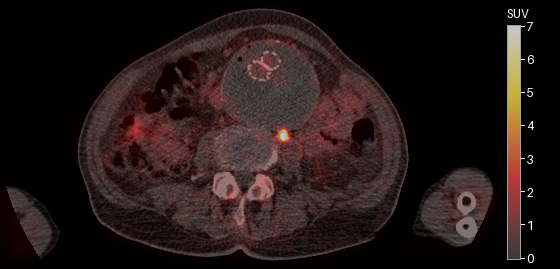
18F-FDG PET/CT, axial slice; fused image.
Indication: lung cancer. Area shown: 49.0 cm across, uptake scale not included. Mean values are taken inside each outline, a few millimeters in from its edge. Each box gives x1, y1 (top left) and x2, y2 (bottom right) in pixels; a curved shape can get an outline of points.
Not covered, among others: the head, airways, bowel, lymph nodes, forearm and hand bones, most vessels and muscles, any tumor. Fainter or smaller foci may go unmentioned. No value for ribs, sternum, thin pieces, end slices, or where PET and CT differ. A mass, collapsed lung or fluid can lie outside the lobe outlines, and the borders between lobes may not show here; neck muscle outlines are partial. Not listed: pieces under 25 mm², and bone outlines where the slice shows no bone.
The slice passes through the abdomen.
Anatomy and uptake:
- Left paraspinal muscles: x1=250 y1=193 x2=306 y2=238; mean SUV 0.4
- Right paraspinal muscles: x1=175 y1=190 x2=231 y2=235; mean SUV 0.4
- Left psoas muscle: x1=283 y1=138 x2=300 y2=172; mean SUV 0.5
- Right psoas muscle: x1=195 y1=133 x2=211 y2=169; mean SUV 0.5
- Vertebrae (parts of two levels): x1=269 y1=153 x2=277 y2=165 and x1=212 y1=172 x2=232 y2=195 and x1=192 y1=173 x2=202 y2=180 and x1=256 y1=173 x2=274 y2=197 and x1=219 y1=179 x2=237 y2=197 and x1=249 y1=182 x2=266 y2=198 and x1=235 y1=201 x2=243 y2=223; mean SUV 0.9
Further areas of uptake in the abdomen or pelvis: x1=278 y1=130 x2=287 y2=140; peak above the display maximum of SUV 7.